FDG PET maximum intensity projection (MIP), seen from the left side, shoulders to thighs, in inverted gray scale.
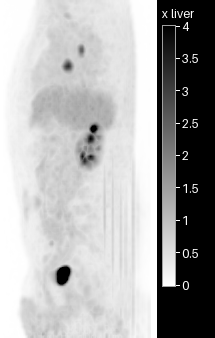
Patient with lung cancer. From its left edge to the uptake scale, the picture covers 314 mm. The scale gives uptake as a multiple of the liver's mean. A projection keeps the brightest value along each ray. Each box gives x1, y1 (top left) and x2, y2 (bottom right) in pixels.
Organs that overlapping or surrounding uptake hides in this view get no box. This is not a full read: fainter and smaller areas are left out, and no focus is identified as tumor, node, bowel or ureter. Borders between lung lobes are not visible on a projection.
[{"structure": "liver", "location": "x1=28 y1=82 x2=117 y2=140", "uptake": "projected value about 1.1 x the liver's mean"}, {"structure": "urinary bladder", "location": "x1=50 y1=264 x2=72 y2=288", "uptake": "peak above 4 times the liver's mean, the top of the scale"}, {"structure": "kidney region", "location": "x1=70 y1=117 x2=106 y2=178", "uptake": "peak above 4 times the liver's mean, the top of the scale"}]
There is a focus of increased uptake at the level of the chest (peak uptake 3.3 times the liver's mean), at x1=61 y1=59 x2=73 y2=73. A focus of increased uptake lies at the level of the chest, at x1=77 y1=44 x2=85 y2=58; peak uptake 2.4 times the liver's mean.